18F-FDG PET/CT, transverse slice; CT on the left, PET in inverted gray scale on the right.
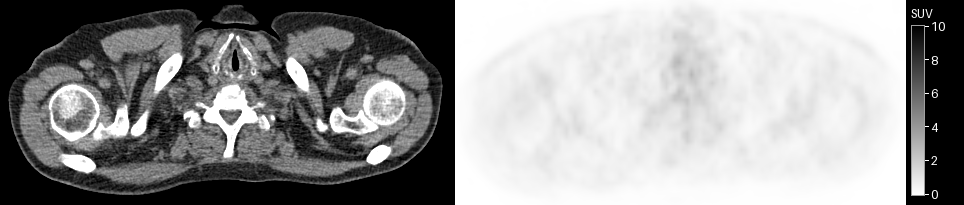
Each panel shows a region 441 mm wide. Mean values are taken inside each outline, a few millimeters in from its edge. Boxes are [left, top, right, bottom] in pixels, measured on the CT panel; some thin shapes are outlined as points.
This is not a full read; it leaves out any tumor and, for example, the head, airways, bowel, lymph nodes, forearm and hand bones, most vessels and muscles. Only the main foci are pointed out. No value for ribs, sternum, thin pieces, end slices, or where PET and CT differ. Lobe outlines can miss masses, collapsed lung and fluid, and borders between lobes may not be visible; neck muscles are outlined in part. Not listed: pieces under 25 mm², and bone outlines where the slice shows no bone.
Level of the thoracic inlet.
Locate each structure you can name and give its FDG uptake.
| Structure | Location | Uptake |
|---|---|---|
| left paraspinal muscles | [237, 126, 268, 158] | mean SUV 0.9 |
| right paraspinal muscles | [192, 126, 222, 156] | mean SUV 0.7 |
| left clavicle | [286, 58, 308, 92] and [317, 119, 327, 130] | mean SUV 0.6 |
| right clavicle | [155, 53, 182, 93] and [129, 110, 148, 136] | mean SUV 0.7 |
| left humerus | [360, 80, 405, 127] | mean SUV 0.5 |
| right humerus | [49, 84, 99, 141] | mean SUV 0.8 |
| left scapula | [330, 107, 378, 133] and [367, 145, 391, 164] | mean SUV 0.9 |
| right scapula | [89, 109, 129, 140] and [60, 154, 94, 172] | mean SUV 1.0 |
| vertebrae (parts of three levels) | [222, 86, 239, 94] and outline 222,92 228,99 236,99 244,92 245,105 249,108 264,103 253,109 255,121 246,121 239,126 231,153 227,156 226,132 218,122 206,121 203,118 206,109 196,105 199,102 211,108 217,94 and [189, 114, 199, 127] and [257, 115, 268, 128] | mean SUV 1.2 |
| right rib | [185, 112, 192, 118] | - |